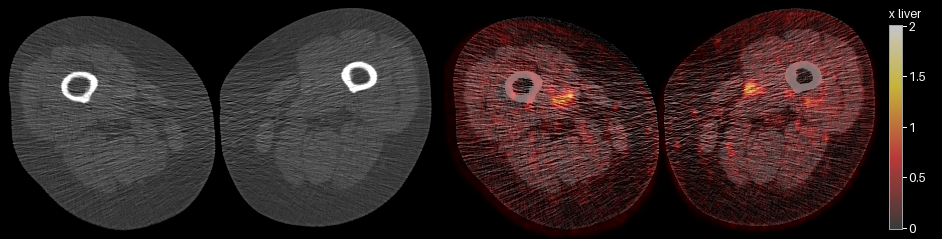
[18F]FDG PET/CT, transverse slice (bone window); left: CT; right: fused PET/CT.
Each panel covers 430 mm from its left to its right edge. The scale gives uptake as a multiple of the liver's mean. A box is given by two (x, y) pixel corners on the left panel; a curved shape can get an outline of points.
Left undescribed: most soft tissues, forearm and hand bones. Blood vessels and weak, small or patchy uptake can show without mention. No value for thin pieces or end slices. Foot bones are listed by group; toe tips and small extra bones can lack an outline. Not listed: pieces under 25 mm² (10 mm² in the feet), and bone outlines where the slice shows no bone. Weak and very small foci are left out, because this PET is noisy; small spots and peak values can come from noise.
Thighs.
| Structure | Location | Uptake |
|---|---|---|
| left femur | (340, 60)-(377, 93) | mean uptake 0.1 times the liver's |
| right femur | (60, 71)-(98, 103) | mean uptake 0.2 times the liver's |